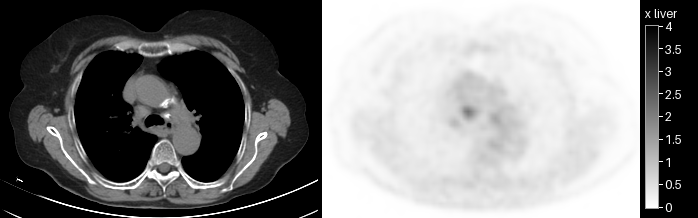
PET/CT with FDG, transverse slice; CT on the left, PET in inverted gray scale on the right.
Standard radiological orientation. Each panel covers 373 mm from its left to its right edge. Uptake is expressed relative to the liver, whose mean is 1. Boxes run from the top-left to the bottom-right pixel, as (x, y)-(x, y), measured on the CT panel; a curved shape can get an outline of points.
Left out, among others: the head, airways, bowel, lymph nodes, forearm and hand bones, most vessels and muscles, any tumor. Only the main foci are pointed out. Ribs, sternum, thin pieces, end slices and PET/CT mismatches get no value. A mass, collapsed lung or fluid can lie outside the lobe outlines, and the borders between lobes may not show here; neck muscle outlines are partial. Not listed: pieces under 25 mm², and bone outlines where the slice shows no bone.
Thoracic level.
| Structure | Location | Uptake |
|---|---|---|
| lower lobe of the left lung | (182, 158)-(219, 180) | - |
| lower lobe of the right lung | (132, 154)-(149, 178) | - |
| upper lobe of the left lung | (160, 52)-(243, 174) | about 0.3 x liver |
| upper lobe of the right lung | (75, 52)-(155, 181) | about 0.3 x liver |
| aorta | (137, 75)-(168, 105) and (173, 125)-(200, 154) | about 0.8 x liver |
| pulmonary artery | (182, 114)-(188, 120) | - |
| left paraspinal muscles | (168, 181)-(191, 196) | about 0.5 x liver |
| right paraspinal muscles | (136, 181)-(159, 196) | about 0.5 x liver |
| left scapula | outline (262, 132) (265, 132) (266, 135) (258, 141) (254, 159) (237, 176) (232, 187) (224, 190) (253, 157) (256, 137) | - |
| right scapula | outline (48, 127) (53, 127) (59, 133) (65, 151) (94, 182) (93, 183) (90, 182) (67, 157) (62, 149) (60, 140) (48, 130) | - |
| sternum | (140, 42)-(170, 56) | - |
| vertebrae (parts of two levels) | (151, 140)-(177, 165) and (150, 170)-(160, 175) and (168, 172)-(176, 175) and (149, 173)-(178, 188) | about 0.8 x liver |
| right ribs | (69, 110)-(74, 127) and (76, 141)-(85, 160) and outline (149, 162) (151, 165) (149, 171) (135, 187) (112, 188) (105, 186) (99, 180) (101, 178) (116, 184) (132, 181) (146, 169) | - |
| left ribs | (245, 107)-(249, 125) and (237, 139)-(244, 161) and outline (179, 163) (182, 170) (197, 183) (222, 180) (221, 183) (205, 188) (192, 187) (178, 171) (177, 165) | - |
There is a focus of increased uptake in the chest, right of the midline, next to the aorta (up to 2.1 x liver), at (140, 106)-(153, 117).